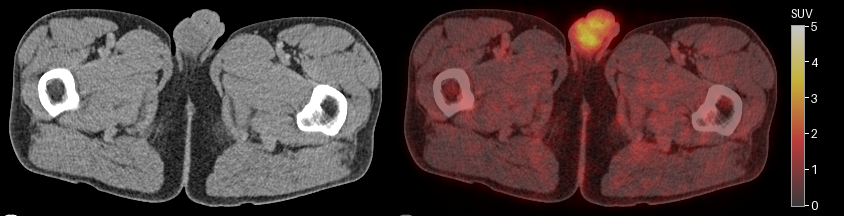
[18F]FDG PET/CT, transverse slice; CT on the left, PET fused with CT on the right.
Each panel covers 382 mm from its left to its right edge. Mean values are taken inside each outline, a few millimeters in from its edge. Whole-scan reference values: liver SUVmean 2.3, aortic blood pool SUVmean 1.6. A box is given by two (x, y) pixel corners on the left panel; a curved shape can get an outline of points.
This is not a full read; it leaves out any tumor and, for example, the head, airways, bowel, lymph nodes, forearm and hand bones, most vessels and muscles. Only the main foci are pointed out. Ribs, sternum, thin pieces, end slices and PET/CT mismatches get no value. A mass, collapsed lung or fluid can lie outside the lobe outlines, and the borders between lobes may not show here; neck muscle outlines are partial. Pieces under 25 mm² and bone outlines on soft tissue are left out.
Level of the upper thighs, below the pelvic bones.
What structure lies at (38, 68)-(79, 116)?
Right femur, SUVmean 0.8.
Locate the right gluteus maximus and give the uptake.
At (36, 126)-(160, 188); SUVmean 0.6.
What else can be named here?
Left gluteus maximus: (211, 144)-(346, 192); SUVmean 0.7
Left femur: (297, 84)-(347, 135); SUVmean 0.8